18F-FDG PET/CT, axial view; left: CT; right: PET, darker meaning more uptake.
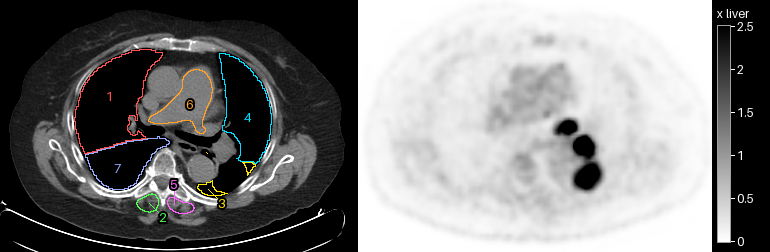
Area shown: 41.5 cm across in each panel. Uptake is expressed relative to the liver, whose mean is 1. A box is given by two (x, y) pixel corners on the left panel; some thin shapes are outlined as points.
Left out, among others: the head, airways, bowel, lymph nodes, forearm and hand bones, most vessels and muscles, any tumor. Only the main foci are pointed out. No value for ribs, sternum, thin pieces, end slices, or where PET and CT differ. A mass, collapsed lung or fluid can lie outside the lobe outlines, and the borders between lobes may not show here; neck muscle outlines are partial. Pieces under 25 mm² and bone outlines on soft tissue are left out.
Thoracic level.
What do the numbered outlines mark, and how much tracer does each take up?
1: right upper lobe, mean uptake 0.2 times the liver's
2: right deep back muscles, mean uptake 0.5 times the liver's
3: left lower lobe
4: left upper lobe, mean uptake 0.3 times the liver's
5: left deep back muscles, mean uptake 0.5 times the liver's
6: pulmonary artery, mean uptake 0.8 times the liver's
7: right lower lobe, mean uptake 0.3 times the liver's
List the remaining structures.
Aorta: (148, 67)-(178, 97) and (188, 154)-(215, 183); mean uptake 0.8 times the liver's
Left scapula: (249, 155)-(292, 190)
Right scapula: (49, 140)-(86, 181)
Sternum: (170, 39)-(193, 50)
Vertebrae (parts of two levels): (151, 149)-(176, 177) and (135, 181)-(157, 197) and (166, 182)-(188, 200) and (154, 190)-(172, 202); mean uptake 0.9 times the liver's
Right ribs: (75, 63)-(96, 93) and (68, 113)-(74, 134) and (72, 143)-(83, 166) and outline (147, 170) (150, 173) (148, 182) (128, 196) (104, 195) (93, 187) (94, 183) (112, 191) (127, 190) (140, 182) (146, 176)
Left ribs: (265, 85)-(276, 117) and (262, 142)-(274, 163) and (238, 176)-(256, 193) and outline (181, 176) (192, 190) (202, 196) (216, 199) (220, 204) (208, 204) (193, 199) (178, 183) (177, 179)
An area of increased uptake lies in the chest, left of the midline, next to the left upper lobe and the left lower lobe, covering (212, 134)-(243, 190); peak over 2.5 x liver, where the scale ends. Focal uptake in the chest, left of the midline, next to the pulmonary artery, at (198, 119)-(219, 137): peak over 2.5 x liver, where the scale ends.